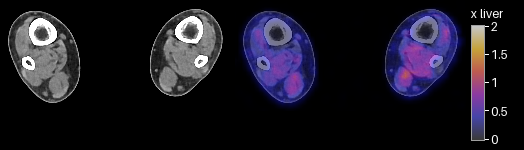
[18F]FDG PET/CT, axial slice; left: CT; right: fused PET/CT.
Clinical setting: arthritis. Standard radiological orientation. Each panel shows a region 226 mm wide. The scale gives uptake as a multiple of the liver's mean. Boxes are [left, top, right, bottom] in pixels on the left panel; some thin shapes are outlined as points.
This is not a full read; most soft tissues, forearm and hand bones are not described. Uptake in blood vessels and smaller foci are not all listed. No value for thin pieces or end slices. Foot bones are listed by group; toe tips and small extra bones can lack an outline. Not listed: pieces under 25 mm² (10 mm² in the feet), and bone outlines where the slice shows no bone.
Lower legs.
Left fibula: [195, 55, 208, 68]. Right fibula: [21, 56, 34, 69]. Left tibia [175, 16, 203, 43]: mean uptake 0.1 times the liver's. Right tibia, [29, 18, 57, 45], mean uptake 0.1 times the liver's.
A focus of increased uptake lies in the left lower leg, next to the left tibia, at [175, 47, 184, 53]; peak uptake 0.9 times the liver's mean. Blood vessels and other physiologic uptake can look like this, as can disease.